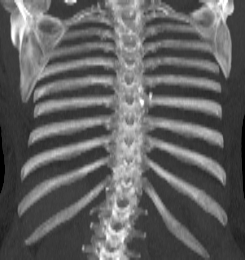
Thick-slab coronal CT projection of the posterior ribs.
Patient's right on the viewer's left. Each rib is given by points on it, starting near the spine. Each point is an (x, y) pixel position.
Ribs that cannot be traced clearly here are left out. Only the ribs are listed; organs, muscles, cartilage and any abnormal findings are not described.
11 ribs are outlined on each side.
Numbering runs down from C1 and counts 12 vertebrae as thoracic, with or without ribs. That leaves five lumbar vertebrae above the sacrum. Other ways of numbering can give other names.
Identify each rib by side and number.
Right 1st rib: (95, 9)
Right 2nd rib: (98, 18)
Right 3rd rib: (100, 32) (79, 33)
Right 4th rib: (100, 44) (79, 49) (58, 51)
Right 5th rib: (100, 61) (79, 64) (58, 67)
Right 6th rib: (100, 79) (79, 82) (58, 85)
Right 7th rib: (100, 99) (79, 101) (58, 105)
Right 8th rib: (100, 119) (79, 125) (58, 128)
Right 9th rib: (99, 141) (78, 148) (57, 153)
Right 10th rib: (98, 162) (77, 173) (55, 181)
Right 11th rib: (95, 192) (70, 211) (45, 227)
Left 2nd rib: (177, 17)
Left 3rd rib: (158, 28) (179, 28)
Left 4th rib: (158, 44) (179, 44) (200, 45)
Left 5th rib: (158, 61) (179, 61) (200, 64)
Left 6th rib: (158, 79) (179, 80) (200, 83)
Left 7th rib: (158, 100) (179, 102) (200, 104)
Left 8th rib: (158, 121) (179, 127) (200, 132)
Left 9th rib: (158, 144) (178, 152) (198, 160)
Left 10th rib: (156, 168) (176, 182) (195, 193)
Left 11th rib: (153, 194) (168, 218) (184, 235)